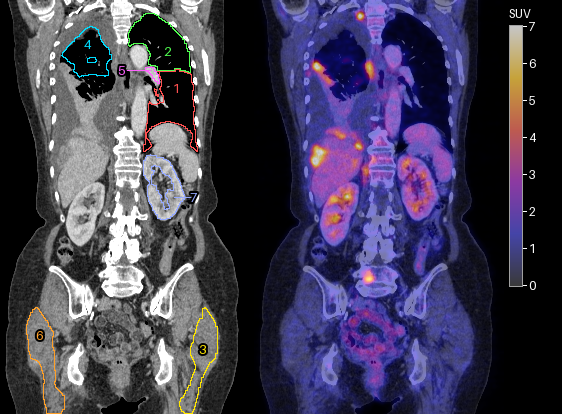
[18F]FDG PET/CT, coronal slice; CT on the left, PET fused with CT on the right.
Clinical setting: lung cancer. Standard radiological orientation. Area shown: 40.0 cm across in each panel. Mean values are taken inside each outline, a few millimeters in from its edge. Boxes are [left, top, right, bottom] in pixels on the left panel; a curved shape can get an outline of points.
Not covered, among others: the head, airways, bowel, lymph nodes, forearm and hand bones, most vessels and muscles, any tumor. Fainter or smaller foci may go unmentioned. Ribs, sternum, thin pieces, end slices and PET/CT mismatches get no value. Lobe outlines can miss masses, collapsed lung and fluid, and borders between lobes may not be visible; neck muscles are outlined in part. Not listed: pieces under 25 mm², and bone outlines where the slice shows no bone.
The plane lies in the middle of the trunk.
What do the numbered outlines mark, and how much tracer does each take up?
1: left lower lobe, SUVmean 0.6
2: left upper lobe, SUVmean 0.5
3: left gluteus maximus, SUVmean 1.0
4: right upper lobe, SUVmean 1.0
5: pulmonary artery
6: right gluteus maximus, SUVmean 0.9
7: left kidney, SUVmean 3.0
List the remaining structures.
Right kidney: [66, 182, 104, 244]; SUVmean 3.1
Liver: [58, 137, 107, 206]; SUVmean 2.7 away from the focus
Spleen: [149, 123, 198, 182]; SUVmean 2.3
Aorta: [131, 82, 146, 135] and [130, 45, 147, 70]; SUVmean 2.0
Right deep back muscles: [100, 232, 106, 238]
Left gluteus medius: [173, 272, 198, 334]; SUVmean 0.9
Right gluteus medius: [41, 272, 66, 330]; SUVmean 0.9
Left iliacus: [166, 277, 169, 281]
Right psoas: [110, 182, 111, 190]
Left ilium: outline 183,264 190,264 192,267 181,274 175,281 170,294 170,315 163,317 154,312 157,306 157,295 160,288 173,277; SUVmean 1.3
Left hip bone: [155, 339, 170, 383]; SUVmean 1.0
Right ilium: outline 51,265 59,267 73,281 83,285 83,304 86,313 78,317 71,317 69,313 69,294 65,282 58,274 49,269; SUVmean 1.3
Right hip bone: [67, 344, 83, 383]; SUVmean 1.1
Sacrum: [104, 284, 139, 296] and [85, 285, 94, 311] and [150, 296, 156, 309]; SUVmean 1.3
Right clavicle: [76, 0, 83, 1]
Left humerus: [180, 0, 201, 5]
Right humerus: [26, 0, 54, 14]; SUVmean 0.4
Left scapula: [201, 49, 209, 84] and [181, 4, 196, 13]
Right scapula: [38, 9, 53, 22] and [36, 71, 39, 86] and [64, 0, 70, 3]; SUVmean 1.2
Vertebrae (parts of 13 levels): [114, 0, 125, 2] and [110, 2, 131, 14] and [112, 16, 130, 27] and [115, 29, 127, 41] and [119, 41, 126, 43] and [116, 116, 123, 121] and [114, 126, 131, 134] and [113, 132, 139, 150] and [113, 150, 140, 166] and [115, 170, 139, 186] and [114, 192, 118, 201] and [135, 192, 137, 201] and [112, 204, 118, 216] and [120, 205, 121, 216] and outline 135,205 139,214 146,214 147,218 138,218 136,216 133,219 134,229 128,229 125,223 121,229 119,227 116,229 115,225 124,215 130,219 132,218 133,206 and [104, 211, 109, 216] and [110, 224, 114, 233] and [136, 226, 139, 231] and [136, 227, 139, 233] and [116, 228, 122, 236] and [128, 230, 134, 234] and [113, 232, 135, 251] and outline 136,240 137,250 141,254 147,253 146,255 129,259 126,253 123,252 115,261 111,259 102,261 102,254 110,250 110,241 113,250 118,252 121,249 123,251 126,249 131,251 and [131, 259, 136, 261] and [98, 260, 144, 285]; SUVmean 2.1 away from the focus
Right ribs: [84, 0, 104, 10] and [65, 22, 72, 27] and [54, 41, 58, 45] and [49, 52, 54, 58] and [49, 63, 53, 68] and [49, 77, 54, 83] and [51, 95, 54, 102] and [51, 112, 55, 123] and [49, 140, 52, 149] and [51, 166, 52, 175] and [55, 191, 58, 199] and [61, 214, 64, 220]
Left ribs: [136, 4, 158, 13] and [169, 22, 175, 25] and [183, 36, 187, 40] and [188, 45, 192, 49] and [190, 60, 194, 66] and [192, 77, 196, 83] and [194, 95, 197, 101] and [194, 116, 197, 125] and [197, 138, 198, 144] and [198, 168, 201, 177] and [195, 192, 198, 201]
Increased uptake in or close to the left kidney lies at [148, 159, 154, 166], [159, 202, 165, 210] and [168, 172, 170, 177]; brightest of these: peak SUV 4.8 in this picture. Increased uptake in or close to the right kidney lies at [74, 214, 85, 222] and [75, 190, 97, 203]; brightest of these: peak SUV 6.8 in this picture.
There is a focus of increased uptake in the lower neck or upper chest, right of the midline, next to the spine (peak above SUV 7, the top of the scale), at [102, 11, 109, 20]. A focus of increased uptake lies in the chest, right of the midline, next to the right upper lobe, at [57, 60, 76, 83]; peak above SUV 7, the top of the scale. Focal uptake in the chest, near the midline, next to the right upper lobe, at [110, 61, 119, 78]: peak SUV 6.3 in this picture. There is a focus of increased uptake in the spine (peak SUV 5.9 in this picture), at [110, 272, 119, 281]. A focus of increased uptake lies over the liver, at [99, 160, 101, 164]; peak SUV 4.2 in this picture.
There is also increased uptake at [56, 145, 73, 166], [101, 142, 108, 149], [82, 131, 90, 138] and [109, 167, 113, 174] (brightest of these: peak above SUV 7, the top of the scale).